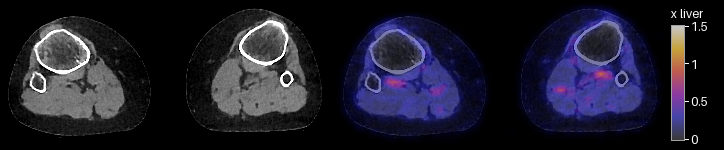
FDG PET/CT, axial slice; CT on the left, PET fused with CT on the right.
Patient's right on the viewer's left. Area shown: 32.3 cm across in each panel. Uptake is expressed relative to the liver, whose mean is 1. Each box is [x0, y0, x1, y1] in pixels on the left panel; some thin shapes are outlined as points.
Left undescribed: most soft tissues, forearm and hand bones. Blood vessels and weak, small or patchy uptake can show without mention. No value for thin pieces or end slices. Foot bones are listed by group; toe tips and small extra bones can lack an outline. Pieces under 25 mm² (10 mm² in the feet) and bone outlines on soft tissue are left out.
Knee region.
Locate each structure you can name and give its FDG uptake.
The left fibula is at [280, 71, 293, 87]. The right fibula is at [30, 73, 46, 92]. The left tibia is at [239, 21, 287, 66], mean uptake 0.1 times the liver's. Right tibia [35, 28, 89, 73]: mean uptake 0.1 times the liver's.